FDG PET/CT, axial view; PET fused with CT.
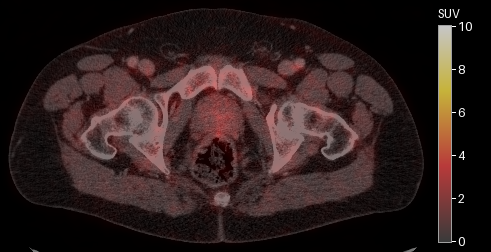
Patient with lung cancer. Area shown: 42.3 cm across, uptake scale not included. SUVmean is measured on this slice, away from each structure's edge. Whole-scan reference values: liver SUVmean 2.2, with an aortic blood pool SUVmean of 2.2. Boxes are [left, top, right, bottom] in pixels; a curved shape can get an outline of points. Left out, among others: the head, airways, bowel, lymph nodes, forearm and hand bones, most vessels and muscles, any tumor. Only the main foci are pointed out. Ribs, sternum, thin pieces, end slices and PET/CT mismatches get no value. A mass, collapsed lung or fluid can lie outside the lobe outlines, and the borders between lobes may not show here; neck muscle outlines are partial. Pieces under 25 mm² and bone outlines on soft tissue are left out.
Pelvis.
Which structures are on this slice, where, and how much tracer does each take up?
Anatomy and uptake:
- Left femoral artery: [295, 59, 304, 67]
- Right femoral artery: [127, 57, 137, 65]
- Left femoral vein: [278, 60, 295, 75]
- Right femoral vein: [138, 59, 154, 75]
- Left gluteus maximus: [245, 153, 371, 215]; SUVmean about 0.6
- Right gluteus maximus: [67, 154, 192, 215]; SUVmean about 0.6
- Right gluteus medius: [64, 126, 80, 145]
- Left iliopsoas: [301, 69, 329, 105]; SUVmean about 0.9
- Right iliopsoas: [104, 68, 135, 98]; SUVmean about 0.9
- Left acetabulum and ischium: [265, 105, 303, 172]; SUVmean about 1.1
- Left pubic bone: [219, 65, 252, 101]; SUVmean about 1.6
- Right acetabulum and ischium: outline 168,91 167,124 161,148 167,170 162,172 131,144 130,137 146,133 156,122 161,122 162,109 155,94; SUVmean about 1.1
- Right pubic bone: [173, 66, 215, 98]; SUVmean about 1.6
- Coccyx or lowest sacrum: [213, 193, 229, 205]
- Left femur: [277, 100, 357, 158]; SUVmean about 0.8
- Right femur: [80, 96, 157, 159]; SUVmean about 0.7